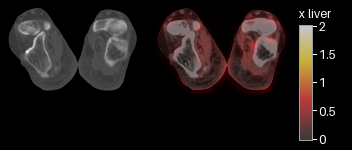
PET/CT with FDG, axial slice (bone window); CT on the left, PET fused with CT on the right.
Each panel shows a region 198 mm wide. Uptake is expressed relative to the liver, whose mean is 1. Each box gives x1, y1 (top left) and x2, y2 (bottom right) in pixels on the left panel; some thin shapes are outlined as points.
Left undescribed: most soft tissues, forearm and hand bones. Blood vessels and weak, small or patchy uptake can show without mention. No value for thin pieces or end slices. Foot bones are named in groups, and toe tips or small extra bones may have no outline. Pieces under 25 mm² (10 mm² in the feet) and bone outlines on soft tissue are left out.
Ankle or foot level.
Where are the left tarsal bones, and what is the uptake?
At x1=93 y1=18 x2=127 y2=67; about 0.1 x liver.
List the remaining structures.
Right tarsal bones: x1=18 y1=20 x2=57 y2=77; about 0.1 x liver